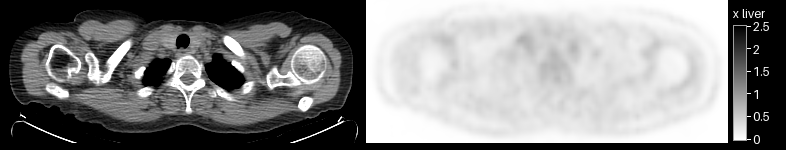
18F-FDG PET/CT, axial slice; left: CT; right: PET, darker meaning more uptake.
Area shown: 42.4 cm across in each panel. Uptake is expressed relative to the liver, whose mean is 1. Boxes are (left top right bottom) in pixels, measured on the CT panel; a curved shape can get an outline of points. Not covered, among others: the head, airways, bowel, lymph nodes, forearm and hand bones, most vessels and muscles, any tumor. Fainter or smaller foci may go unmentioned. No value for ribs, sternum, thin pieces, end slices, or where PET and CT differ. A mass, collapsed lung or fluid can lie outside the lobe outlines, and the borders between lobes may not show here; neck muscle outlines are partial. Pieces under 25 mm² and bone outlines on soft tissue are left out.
Level of the thoracic inlet.
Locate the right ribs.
At (169 65 173 72) and (135 67 145 78) and (138 87 151 96).
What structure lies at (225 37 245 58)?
Left clavicle.
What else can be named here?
Left humerus: (291 45 325 84); mean uptake 0.1 times the liver's
Left upper lobe: (206 55 242 90); mean uptake 0.2 times the liver's
Left deep back muscles: (192 91 213 111); mean uptake 0.3 times the liver's
Left thyroid lobe: (188 33 200 48)
Right thyroid lobe: (163 33 179 49)
Right upper lobe: (143 59 169 85)
Left scapula: (266 68 300 87) and (299 96 313 109); mean uptake 0.3 times the liver's
Right humerus: (46 44 80 82); mean uptake 0.2 times the liver's
Right clavicle: outline 127,42 128,47 109,78 104,82 96,83 101,71 106,69 110,57
Right scapula: (86 54 100 82) and (47 81 67 96)
Left ribs: (232 56 244 71) and (242 82 253 92) and (216 88 231 99)
Vertebrae (parts of two levels): outline 186,56 194,58 198,63 200,75 196,77 191,72 185,72 178,79 186,86 199,80 204,82 190,97 189,113 186,111 184,94 177,87 166,84 174,75 177,62 and (209 90 215 96)
Right deep back muscles: (159 90 182 110); mean uptake 0.3 times the liver's